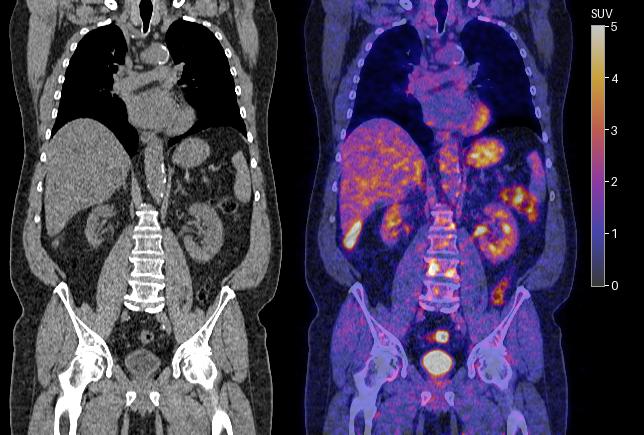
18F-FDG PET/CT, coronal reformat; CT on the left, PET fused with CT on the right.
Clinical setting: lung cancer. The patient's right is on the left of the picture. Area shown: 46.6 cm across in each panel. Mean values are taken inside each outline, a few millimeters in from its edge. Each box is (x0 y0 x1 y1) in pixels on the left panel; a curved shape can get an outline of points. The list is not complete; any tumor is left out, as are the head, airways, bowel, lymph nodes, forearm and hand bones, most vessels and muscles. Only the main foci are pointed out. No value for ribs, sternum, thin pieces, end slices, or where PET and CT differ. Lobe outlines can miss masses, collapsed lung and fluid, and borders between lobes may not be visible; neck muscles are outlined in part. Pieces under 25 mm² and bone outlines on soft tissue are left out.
The plane lies in the middle of the trunk.
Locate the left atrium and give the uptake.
At (129 90 176 126); SUVmean about 1.2.
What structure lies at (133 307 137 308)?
Sacrum.
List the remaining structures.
Left femur: (182 354 216 391) and (212 407 231 434); SUVmean about 0.9
Liver: (43 118 130 235); SUVmean about 2.3 away from the focus
Aorta: (144 139 164 203) and (142 45 167 63); SUVmean about 2.0
Myocardium: (168 103 195 132); SUVmean about 3.4
Portal and splenic vein: (202 176 208 181)
Right femur: (54 352 102 434); SUVmean about 0.9
Left ilium and acetabulum: outline 226,285 234,295 225,302 209,332 207,346 211,353 208,355 191,355 186,361 181,361 178,364 180,372 175,378 172,370 172,358 175,352 214,314 219,303 222,287; SUVmean about 1.4
Stomach: (171 137 209 166); SUVmean about 3.6; in or next to it: peak over SUV 5, where the scale ends
Left clavicle: (173 0 183 6)
Left upper lobe: (165 21 232 108); SUVmean about 0.5
Right iliopsoas: outline 125,229 129,231 131,242 129,251 130,269 126,279 126,288 120,296 117,312 108,331 105,335 100,336 77,316 71,304 77,307 95,307 97,305 98,283 102,275 102,268 118,236; SUVmean about 1.2
Right adrenal gland: (117 180 125 190)
Left gluteus minimus: (210 317 227 366); SUVmean about 1.3
Right gluteus minimus: (59 311 75 363); SUVmean about 1.2
Left adrenal gland: (174 180 185 194)
Right clavicle: (104 0 116 8); SUVmean about 0.8
Left thyroid lobe: (151 0 159 25)
Left ribs: (182 17 193 21) and (203 22 209 25) and (215 34 221 38) and (225 49 230 57) and (231 67 235 76) and (235 86 239 95) and (240 107 244 117) and (247 131 251 141) and (251 157 255 166) and (255 191 258 200)
Right gluteus medius: (35 296 62 374); SUVmean about 1.2
Right ilium and acetabulum: outline 60,281 66,285 70,308 105,343 112,364 110,376 106,376 106,366 96,357 77,355 76,349 79,339 74,322 71,320 62,298 54,291; SUVmean about 1.3
Right thyroid lobe: (131 0 140 25); SUVmean about 1.8
Spleen: (231 152 250 201); SUVmean about 1.6
Right middle lobe: (62 77 120 104); SUVmean about 0.6
Left gluteus medius: (223 300 244 363); SUVmean about 1.2
Pulmonary artery: (118 66 169 89); SUVmean about 1.7
Right upper lobe: (65 24 124 80); SUVmean about 0.5
Right pubic bone: (126 390 136 404)
Left iliopsoas: (163 231 218 340) and (210 396 213 400); SUVmean about 1.2
Left iliac vein: (156 311 170 333); SUVmean about 1.7
Urinary bladder: (125 347 159 372); peak over SUV 5, where the scale ends
Left lower lobe: outline 224,81 233,82 235,102 244,124 245,136 239,128 234,126 214,125 189,132 178,140 168,143 170,139 183,135 198,123 198,109 203,109 210,102 210,99 214,96 215,88 220,82; SUVmean about 0.3
Right kidney: (85 204 112 246); SUVmean about 2.6
Left ventricle: (172 114 176 125)
Vertebrae (parts of four levels): (135 212 158 228) and (132 234 162 254) and (130 257 162 276) and (124 281 164 301); SUVmean about 2.1 outside the foci
Right iliac vein: (121 309 126 316)
Right lower lobe: (52 96 136 155); SUVmean about 0.4
Left pubic bone: (149 390 158 404)
Left kidney: (184 202 222 261); SUVmean about 2.8
Right ribs: (98 19 110 25) and (80 28 87 33) and (71 43 75 50) and (62 60 68 66) and (59 77 63 81) and (55 92 59 98) and (52 109 56 117) and (45 129 49 138) and (41 152 44 160) and (37 182 40 190) and (34 216 38 220)
On PET there is increased uptake at (179 227 190 235), (195 244 199 250) and (208 225 214 231), in or next to the left kidney (brightest of these: peak over SUV 5, where the scale ends). Increased uptake in or close to the right kidney lies at (94 221 100 226); peak SUV 4.8 in this picture.
There is a focus of increased uptake at the edge of the liver (peak over SUV 5, where the scale ends), at (48 221 65 246). There is a focus of increased uptake in the spine (peak over SUV 5, where the scale ends), at (134 261 142 275). There is a focus of increased uptake in the spine (peak over SUV 5, where the scale ends), at (151 270 158 276).
There is increased uptake outside the named organs at (140 332 152 342), (218 187 227 203) and (232 208 236 211) (brightest of these: peak over SUV 5, where the scale ends). Uptake is also increased at (208 195 211 200) (peak SUV 4.5 in this picture).